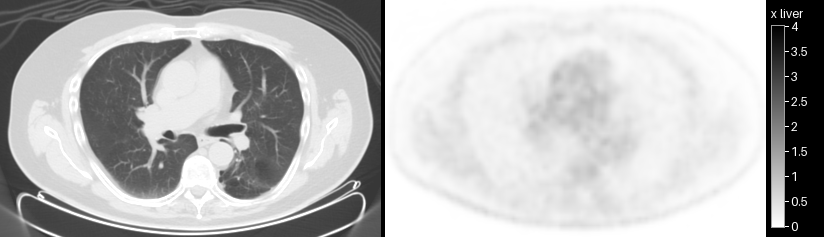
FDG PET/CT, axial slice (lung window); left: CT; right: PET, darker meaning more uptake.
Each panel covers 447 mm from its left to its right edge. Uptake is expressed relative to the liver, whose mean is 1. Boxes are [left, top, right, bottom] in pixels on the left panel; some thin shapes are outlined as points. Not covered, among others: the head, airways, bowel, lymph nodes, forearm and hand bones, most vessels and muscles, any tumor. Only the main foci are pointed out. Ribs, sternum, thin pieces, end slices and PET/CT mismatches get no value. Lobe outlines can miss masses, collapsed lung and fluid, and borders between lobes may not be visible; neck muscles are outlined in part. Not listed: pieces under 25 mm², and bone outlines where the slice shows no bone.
The slice passes through the chest.
Left lower lobe, [219, 149, 284, 198], mean uptake 0.3 times the liver's. The right lower lobe is at [98, 133, 197, 198], mean uptake 0.3 times the liver's. Right middle lobe at [104, 106, 143, 139]. Left upper lobe [201, 39, 303, 172]: mean uptake 0.2 times the liver's. Right upper lobe [80, 39, 190, 157]: mean uptake 0.2 times the liver's. The aorta is at [163, 62, 194, 94] and [209, 142, 232, 166], mean uptake 0.8 times the liver's. Pulmonary artery [149, 60, 218, 132] and [237, 137, 246, 147]: mean uptake 0.8 times the liver's. Left deep back muscles [203, 202, 228, 216]: mean uptake 0.5 times the liver's. The right deep back muscles are at [166, 200, 194, 214], mean uptake 0.5 times the liver's. The left scapula is at outline 335,118 337,122 323,142 320,153 311,165 305,167 319,152 322,143 321,138 327,124. Right scapula at outline 45,127 56,132 65,154 77,168 86,172 90,177 82,174 72,165 63,154 59,142 45,132. Sternum: [168, 28, 202, 37]. The vertebrae (parts of two levels) are at [184, 158, 212, 187] and [185, 191, 191, 197] and [203, 192, 212, 198] and [191, 199, 206, 212]. Right ribs: [88, 42, 119, 65] and [70, 77, 79, 93] and [70, 99, 76, 112] and [75, 125, 84, 145] and outline 94,164 112,185 134,199 160,199 174,192 182,182 185,188 168,203 157,206 131,203 121,199 107,187 95,172 92,166. The left ribs are at [253, 41, 283, 56] and [296, 68, 306, 82] and [303, 90, 309, 104] and [301, 120, 308, 140] and outline 295,159 298,163 291,178 269,200 237,206 228,204 212,191 215,184 224,194 237,200 266,200 285,177.